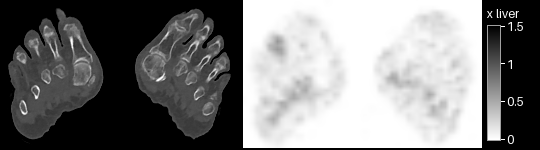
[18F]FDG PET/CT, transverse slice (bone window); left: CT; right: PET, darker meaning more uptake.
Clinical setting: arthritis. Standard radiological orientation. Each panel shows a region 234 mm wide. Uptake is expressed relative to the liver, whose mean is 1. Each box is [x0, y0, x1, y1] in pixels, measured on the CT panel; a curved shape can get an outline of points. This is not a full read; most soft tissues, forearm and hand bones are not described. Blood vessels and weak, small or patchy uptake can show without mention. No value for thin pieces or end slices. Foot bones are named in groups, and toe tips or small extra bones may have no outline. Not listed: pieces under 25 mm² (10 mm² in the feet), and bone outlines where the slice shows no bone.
Ankle or foot level.
Structures:
Left metatarsal bones: [141, 54, 168, 81] and [175, 61, 197, 84] and [203, 100, 212, 115] and [193, 87, 203, 99]
Right metatarsal bones: [72, 61, 94, 86] and [41, 62, 67, 84] and [20, 100, 27, 115] and [32, 85, 39, 99]
Left toe bones: outline 192,14 196,18 174,42 169,58 150,55 152,47 163,40 175,22 and outline 207,24 209,27 205,38 197,45 188,61 181,60 181,54 189,49 198,31 and [197, 41, 220, 69] and [207, 57, 225, 79]
Right toe bones: [64, 24, 91, 61] and [44, 25, 60, 60] and [18, 53, 24, 61] and [31, 39, 37, 46]